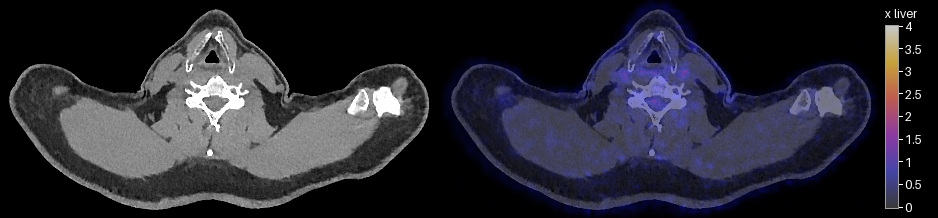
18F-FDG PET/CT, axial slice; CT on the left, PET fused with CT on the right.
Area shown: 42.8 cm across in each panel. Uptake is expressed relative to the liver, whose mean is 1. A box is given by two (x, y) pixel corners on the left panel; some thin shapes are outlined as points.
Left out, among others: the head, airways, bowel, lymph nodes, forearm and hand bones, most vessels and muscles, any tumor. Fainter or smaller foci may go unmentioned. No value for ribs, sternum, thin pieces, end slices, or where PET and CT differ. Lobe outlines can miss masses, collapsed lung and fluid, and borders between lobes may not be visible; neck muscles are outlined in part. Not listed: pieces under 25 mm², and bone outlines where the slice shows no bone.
Level of the middle cervical spine.
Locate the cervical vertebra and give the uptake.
Outline (213, 78) (221, 78) (230, 87) (230, 97) (201, 98) (213, 116) (231, 101) (244, 99) (245, 102) (239, 109) (227, 109) (216, 121) (211, 121) (199, 107) (185, 104) (188, 96) (196, 98) (200, 87) and (185, 84)-(195, 92) and (237, 87)-(245, 94); mean uptake 0.7 times the liver's.
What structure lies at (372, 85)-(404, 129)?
Left scapula, mean uptake 0.2 times the liver's.
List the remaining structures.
Left clavicle: (343, 89)-(370, 114); mean uptake 0.2 times the liver's